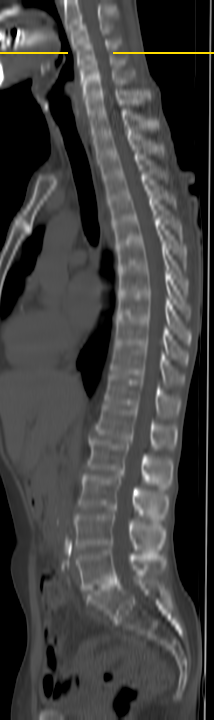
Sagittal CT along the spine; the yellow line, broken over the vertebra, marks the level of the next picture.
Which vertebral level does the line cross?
The slice is at C4.
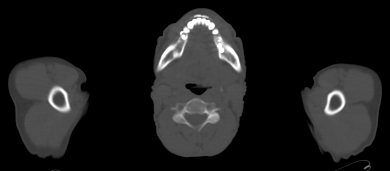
CT, axial slice, bone window.
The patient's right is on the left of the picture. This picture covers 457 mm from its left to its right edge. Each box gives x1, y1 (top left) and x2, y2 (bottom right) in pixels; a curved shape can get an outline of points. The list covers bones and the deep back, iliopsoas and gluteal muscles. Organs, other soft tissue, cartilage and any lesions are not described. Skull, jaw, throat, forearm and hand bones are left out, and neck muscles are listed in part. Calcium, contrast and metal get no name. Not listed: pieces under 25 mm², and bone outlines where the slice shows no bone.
C4 vertebra: x1=171 y1=98 x2=219 y2=130. Left humerus: x1=324 y1=89 x2=345 y2=116. The right humerus is at x1=48 y1=86 x2=70 y2=112.